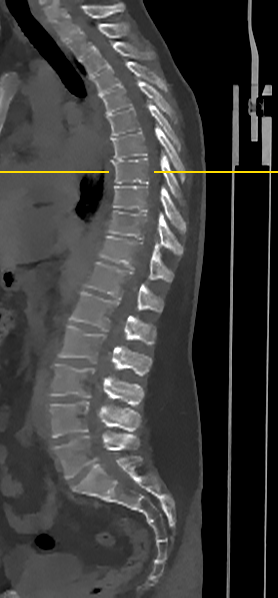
The yellow line on this side view shows where the following axial slice lies.
Level: T8.
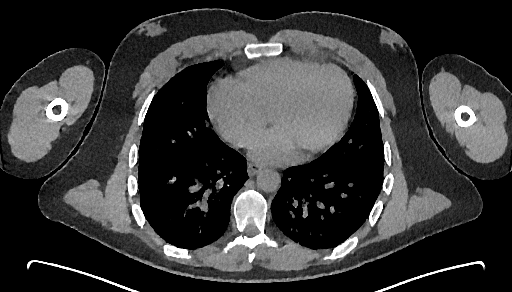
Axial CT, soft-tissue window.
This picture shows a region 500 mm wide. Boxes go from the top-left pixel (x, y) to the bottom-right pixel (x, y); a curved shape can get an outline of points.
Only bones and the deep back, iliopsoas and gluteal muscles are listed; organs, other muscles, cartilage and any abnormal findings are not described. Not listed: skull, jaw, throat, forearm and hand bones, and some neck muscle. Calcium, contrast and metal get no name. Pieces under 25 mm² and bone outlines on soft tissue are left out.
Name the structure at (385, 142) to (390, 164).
Left 5th rib.
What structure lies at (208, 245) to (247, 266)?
Right deep back muscles.
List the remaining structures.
Right 8th rib: (164, 245) to (190, 257)
Right 4th rib: (138, 91) to (153, 124)
Left 7th rib: (369, 202) to (382, 226)
Right humerus: (44, 98) to (66, 120)
Right 6th rib: (127, 176) to (136, 195)
Left deep back muscles: (257, 247) to (300, 266)
Right 7th rib: (132, 205) to (145, 227)
Left humerus: (454, 104) to (476, 126)
Sternum: (244, 43) to (282, 57)
Part of T7: (249, 253) to (254, 262)
Left 6th rib: (383, 175) to (393, 194)
T8 vertebra: (233, 190) to (266, 229) and (230, 235) to (271, 248)
Left 4th rib: (368, 81) to (384, 117)
Left 8th rib: (324, 238) to (356, 258)
Right 5th rib: (129, 145) to (136, 167)